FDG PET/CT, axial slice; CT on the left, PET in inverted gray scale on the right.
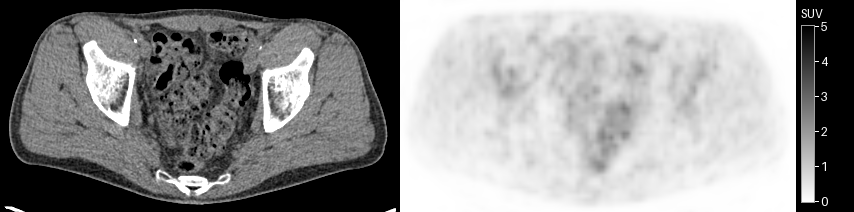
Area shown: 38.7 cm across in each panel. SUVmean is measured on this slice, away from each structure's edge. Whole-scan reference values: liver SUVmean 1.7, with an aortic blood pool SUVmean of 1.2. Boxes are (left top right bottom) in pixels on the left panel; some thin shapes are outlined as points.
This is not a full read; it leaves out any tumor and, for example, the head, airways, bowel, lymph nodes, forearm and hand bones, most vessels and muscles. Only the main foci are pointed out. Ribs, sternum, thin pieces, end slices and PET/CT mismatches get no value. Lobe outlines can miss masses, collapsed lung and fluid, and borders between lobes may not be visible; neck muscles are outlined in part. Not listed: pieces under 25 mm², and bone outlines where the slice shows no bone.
The slice passes through the pelvis.
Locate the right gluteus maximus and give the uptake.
Outline 29,104 54,123 99,133 133,150 147,164 153,183 135,182 79,155 51,154 31,148 23,135 23,118; SUVmean 0.5.
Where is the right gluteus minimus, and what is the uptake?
Outline 65,38 73,44 77,72 96,112 80,105 63,82 58,50; SUVmean 0.7.
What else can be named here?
Left gluteus minimus: outline 325,47 328,49 325,63 327,92 316,111 304,122 294,125 308,102 316,80 320,50; SUVmean 0.7
Right external iliac artery: (132 32 142 42)
Right ilium and acetabulum: (83 41 134 125); SUVmean 1.2
Left external iliac vein: (243 49 256 72); SUVmean 0.9, below the liver
Sacrum: outline 157,170 172,178 201,176 208,183 214,183 226,173 230,179 224,183 214,183 201,194 195,192 198,186 189,185 186,194 174,183 157,179; SUVmean 0.6
Left gluteus maximus: outline 362,116 370,134 361,151 292,166 248,188 235,185 235,175 246,164 282,144 315,138; SUVmean 0.5
Right external iliac vein: (140 41 150 57)
Left external iliac artery: (252 39 262 51)
Right gluteus medius: (29 41 76 123); SUVmean 0.6
Left ilium and acetabulum: (262 47 313 131); SUVmean 1.1
Right iliopsoas: (78 18 136 62); SUVmean 0.6
Left iliopsoas: (260 24 315 65); SUVmean 0.6
Left gluteus medius: (296 46 364 134); SUVmean 0.6